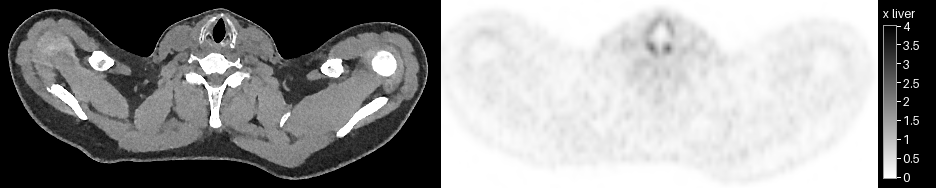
PET/CT with FDG, transverse slice; left: CT; right: PET, darker meaning more uptake.
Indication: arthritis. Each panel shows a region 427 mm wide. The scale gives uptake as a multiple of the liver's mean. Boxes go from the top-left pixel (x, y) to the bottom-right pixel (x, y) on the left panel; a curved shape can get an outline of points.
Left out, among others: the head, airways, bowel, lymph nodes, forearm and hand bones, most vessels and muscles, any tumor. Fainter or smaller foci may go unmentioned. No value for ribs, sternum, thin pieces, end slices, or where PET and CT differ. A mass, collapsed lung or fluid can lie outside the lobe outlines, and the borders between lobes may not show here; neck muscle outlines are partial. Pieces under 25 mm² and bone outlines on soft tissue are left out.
Lower neck.
| Structure | Location | Uptake |
|---|---|---|
| left deep back muscles (part) | (222, 94) to (250, 128) | mean uptake 0.3 times the liver's |
| right deep back muscles (part) | (177, 92) to (206, 125) | mean uptake 0.3 times the liver's |
| left clavicle | (320, 56) to (345, 77) | mean uptake 0.3 times the liver's |
| right clavicle | (89, 51) to (116, 69) | mean uptake 0.2 times the liver's |
| left humerus | (366, 47) to (400, 83) | mean uptake 0.1 times the liver's |
| right humerus | (37, 35) to (65, 63) | mean uptake 0.2 times the liver's |
| left scapula | outline (377, 99) (383, 101) (376, 110) (355, 123) (345, 136) (334, 138) (358, 110) | - |
| right scapula | outline (56, 85) (75, 97) (87, 117) (87, 123) (80, 120) (76, 111) (54, 92) | - |
| cervical vertebrae (parts of two levels) | (197, 53) to (230, 73) and (237, 59) to (240, 67) and outline (238, 73) (247, 73) (250, 77) (228, 90) (219, 105) (221, 123) (212, 126) (209, 121) (217, 113) (212, 112) (203, 88) (185, 80) (185, 76) (201, 76) (209, 87) (217, 90) | mean uptake 0.7 times the liver's |
A focus of increased uptake lies in the lower neck, left of the midline, next to the spine, at (222, 44) to (230, 52); peak uptake 2.4 times the liver's mean. Focal uptake in the lower neck, near the midline, next to the spine, at (205, 42) to (215, 52): peak uptake 2.2 times the liver's mean.